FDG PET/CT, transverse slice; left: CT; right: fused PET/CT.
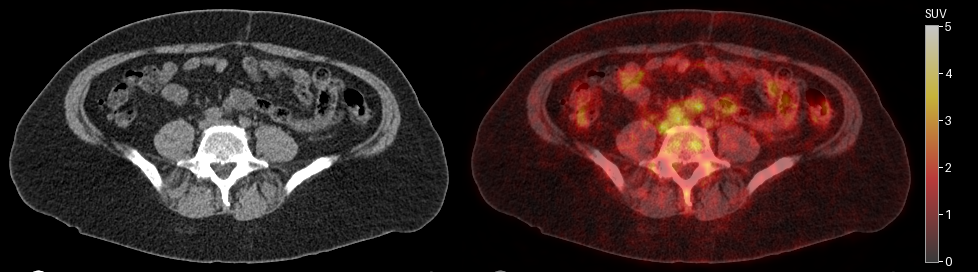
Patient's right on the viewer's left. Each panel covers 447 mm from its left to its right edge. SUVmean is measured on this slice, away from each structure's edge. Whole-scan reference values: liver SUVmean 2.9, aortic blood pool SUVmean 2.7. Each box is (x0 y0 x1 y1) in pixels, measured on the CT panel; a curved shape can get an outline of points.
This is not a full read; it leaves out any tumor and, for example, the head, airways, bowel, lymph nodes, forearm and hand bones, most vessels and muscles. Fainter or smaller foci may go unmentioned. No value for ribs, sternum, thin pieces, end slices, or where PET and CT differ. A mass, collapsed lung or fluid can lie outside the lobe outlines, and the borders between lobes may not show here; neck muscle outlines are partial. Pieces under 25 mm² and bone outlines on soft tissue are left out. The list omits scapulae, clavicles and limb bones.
Lower abdomen, at the iliac crests.
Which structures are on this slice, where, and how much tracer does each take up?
Left iliac artery at (239 117 251 127). Right iliac artery: (204 106 221 119). The left iliac vein is at (212 119 232 125). The right iliac vein is at (198 119 211 128). The left deep back muscles are at (232 182 277 218), SUVmean 1.0. Right deep back muscles, (167 177 220 216), SUVmean 1.1. Left psoas (255 125 294 161): SUVmean 1.3. Right psoas, (155 120 194 158), SUVmean 1.4. Left hip bone at outline 332,156 337,158 328,167 302,179 287,193 284,188 293,174 321,157. Right hip bone, outline 130,149 137,151 157,169 161,180 158,190 144,171 125,155, SUVmean 1.4. The vertebra is at outline 215,126 243,129 251,155 268,165 238,176 229,186 228,204 225,204 221,188 211,176 198,176 188,167 178,164 196,156 205,133, SUVmean 2.3.